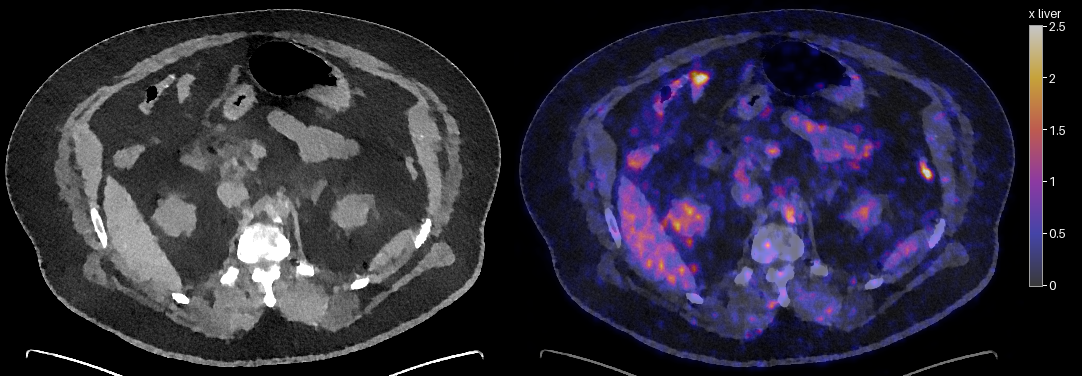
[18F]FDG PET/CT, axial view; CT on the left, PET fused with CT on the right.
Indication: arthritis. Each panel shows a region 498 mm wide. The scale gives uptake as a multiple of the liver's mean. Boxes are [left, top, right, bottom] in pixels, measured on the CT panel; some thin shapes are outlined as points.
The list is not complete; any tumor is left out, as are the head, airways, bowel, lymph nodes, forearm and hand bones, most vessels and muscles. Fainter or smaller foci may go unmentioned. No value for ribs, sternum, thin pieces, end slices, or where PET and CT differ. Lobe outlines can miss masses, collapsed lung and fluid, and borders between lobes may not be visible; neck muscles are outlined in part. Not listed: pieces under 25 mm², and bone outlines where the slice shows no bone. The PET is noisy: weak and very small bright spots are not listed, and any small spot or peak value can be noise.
The slice passes through the abdomen.
[{"structure": "left adrenal gland", "location": "[310, 179, 326, 201]"}, {"structure": "left kidney", "location": "[330, 191, 374, 227]", "uptake": "mean uptake 0.8 times the liver's"}, {"structure": "right kidney", "location": "[152, 191, 197, 238]", "uptake": "mean uptake 1.2 times the liver's"}, {"structure": "liver", "location": "[103, 179, 180, 287]", "uptake": "here 1.0 times the whole liver's mean"}, {"structure": "pancreas", "location": "[219, 139, 255, 178]", "uptake": "mean uptake 0.5 times the liver's"}, {"structure": "spleen", "location": "[373, 231, 412, 267]", "uptake": "mean uptake 0.8 times the liver's"}, {"structure": "stomach", "location": "[247, 39, 349, 107] and [226, 88, 252, 117]", "uptake": "mean uptake 0.2 times the liver's"}, {"structure": "aorta", "location": "[264, 197, 289, 219]", "uptake": "mean uptake 0.9 times the liver's"}, {"structure": "inferior vena cava", "location": "[216, 181, 248, 206]", "uptake": "mean uptake 0.7 times the liver's"}, {"structure": "left deep back muscles", "location": "[275, 279, 350, 325]", "uptake": "mean uptake 0.4 times the liver's"}, {"structure": "right deep back muscles", "location": "[194, 285, 262, 333]", "uptake": "mean uptake 0.3 times the liver's"}, {"structure": "vertebra", "location": "[236, 242, 289, 261] and [253, 268, 278, 305]"}, {"structure": "right ribs", "location": "[92, 211, 106, 248] and [222, 268, 236, 283] and [174, 294, 188, 304]"}, {"structure": "left ribs", "location": "[415, 222, 430, 248] and [295, 263, 313, 274] and [351, 279, 367, 288]"}]